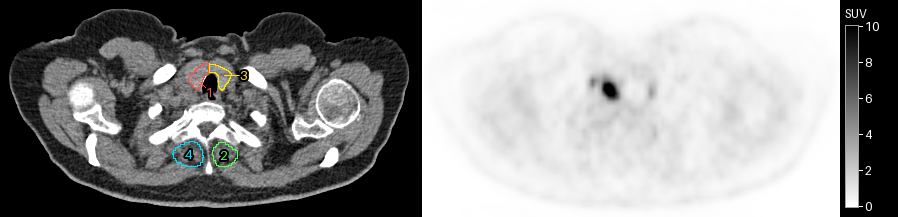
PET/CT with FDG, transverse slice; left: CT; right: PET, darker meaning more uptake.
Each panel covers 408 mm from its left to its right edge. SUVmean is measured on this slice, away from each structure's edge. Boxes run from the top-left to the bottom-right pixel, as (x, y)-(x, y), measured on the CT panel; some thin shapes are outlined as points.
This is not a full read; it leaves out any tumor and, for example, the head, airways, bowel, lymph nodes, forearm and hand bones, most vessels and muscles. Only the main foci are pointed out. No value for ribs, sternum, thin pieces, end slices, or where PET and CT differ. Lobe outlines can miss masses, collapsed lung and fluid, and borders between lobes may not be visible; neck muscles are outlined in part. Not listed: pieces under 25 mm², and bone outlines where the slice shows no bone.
Level of the thoracic inlet.
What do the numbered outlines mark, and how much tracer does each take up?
1: right lobe of the thyroid
2: left paraspinal muscles, mean SUV 1.1
3: left lobe of the thyroid
4: right paraspinal muscles, mean SUV 1.0
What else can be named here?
Left clavicle: (241, 67)-(266, 89)
Right clavicle: (153, 64)-(175, 84)
Left humerus: (316, 79)-(359, 130); mean SUV 0.9
Right humerus: (67, 81)-(95, 110)
Left scapula: (292, 117)-(336, 138) and (322, 148)-(339, 166); mean SUV 1.1
Right scapula: outline (95, 102) (103, 117) (120, 127) (116, 132) (102, 132) (97, 137) (94, 150) (98, 165) (89, 161) (85, 145) (91, 128) (73, 115) (75, 110) (85, 110); mean SUV 1.2
Vertebrae (parts of two levels): (189, 102)-(223, 120) and (173, 119)-(202, 143) and (210, 126)-(239, 145) and (206, 163)-(211, 171); mean SUV 1.8
Right ribs: (149, 104)-(160, 118) and outline (186, 111) (189, 119) (183, 126) (159, 143) (150, 141) (149, 138) (152, 135) (179, 120)
Left ribs: (250, 112)-(265, 125) and (229, 120)-(260, 145)
Focal uptake in the lower neck, right of the midline, next to the right clavicle and the right lobe of the thyroid, at (167, 74)-(198, 102): peak above the display maximum of SUV 10.